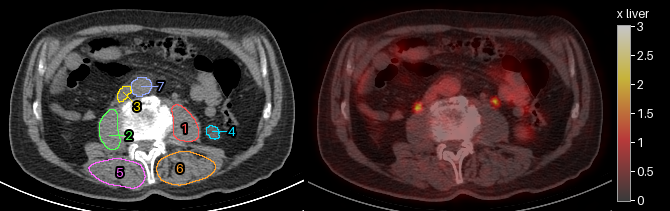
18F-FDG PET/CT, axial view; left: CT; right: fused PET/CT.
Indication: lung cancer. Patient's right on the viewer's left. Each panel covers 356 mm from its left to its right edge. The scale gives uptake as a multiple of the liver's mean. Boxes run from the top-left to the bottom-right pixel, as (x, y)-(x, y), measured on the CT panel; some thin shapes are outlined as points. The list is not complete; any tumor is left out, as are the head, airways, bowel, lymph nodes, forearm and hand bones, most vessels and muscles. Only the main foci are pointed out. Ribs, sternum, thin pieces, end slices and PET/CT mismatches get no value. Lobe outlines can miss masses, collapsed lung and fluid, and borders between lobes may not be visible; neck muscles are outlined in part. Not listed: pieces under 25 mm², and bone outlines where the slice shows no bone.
Abdominal level.
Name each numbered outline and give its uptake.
1: left psoas, mean uptake 0.2 times the liver's
2: right psoas, mean uptake 0.3 times the liver's
3: inferior vena cava
4: left kidney
5: right deep back muscles, mean uptake 0.3 times the liver's
6: left deep back muscles, mean uptake 0.2 times the liver's
7: aorta, mean uptake 0.8 times the liver's
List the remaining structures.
Vertebrae (parts of two levels): (125, 103)-(165, 153) and (128, 144)-(136, 158) and (135, 148)-(159, 182)
Left rib: (264, 113)-(269, 117)